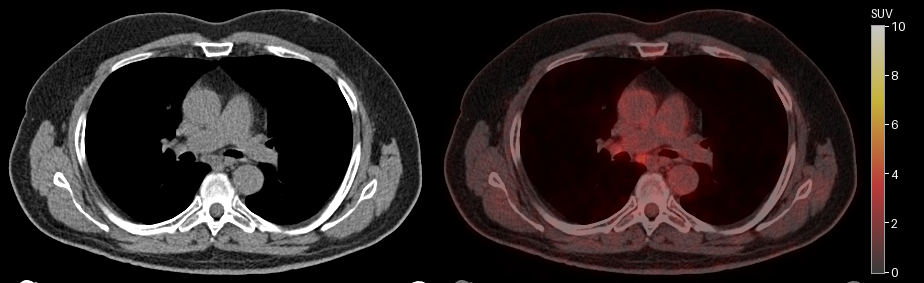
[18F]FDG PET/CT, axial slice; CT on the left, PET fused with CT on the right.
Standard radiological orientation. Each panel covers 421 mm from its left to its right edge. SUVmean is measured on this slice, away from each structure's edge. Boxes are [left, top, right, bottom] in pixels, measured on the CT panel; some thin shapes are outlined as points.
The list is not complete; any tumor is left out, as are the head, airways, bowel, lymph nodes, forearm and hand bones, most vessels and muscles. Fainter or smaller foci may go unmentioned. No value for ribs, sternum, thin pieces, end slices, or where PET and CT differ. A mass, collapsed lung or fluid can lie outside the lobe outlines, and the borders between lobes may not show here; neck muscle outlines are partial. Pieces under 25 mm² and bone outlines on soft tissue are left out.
Chest.
Anatomy and uptake:
- Left lower lobe: [245, 161, 344, 224]; SUVmean 0.5
- Right lower lobe: [101, 161, 209, 224]; SUVmean 0.6
- Left upper lobe: [221, 55, 352, 168]; SUVmean 0.4
- Right upper lobe: [85, 58, 215, 183]; SUVmean 0.4
- Aorta: [184, 89, 220, 122] and [233, 164, 263, 194]; SUVmean 1.7
- Pulmonary artery: [182, 95, 277, 162]; SUVmean 1.6
- Left deep back muscles: [219, 226, 261, 247]; SUVmean 0.8
- Right deep back muscles: [170, 226, 207, 247]; SUVmean 0.9
- Left scapula: outline 373,180 376,181 376,186 371,197 361,200 349,214 335,224 325,229 322,228 325,224 340,218 353,208 362,190
- Right scapula: outline 57,172 61,173 67,181 72,195 80,207 93,219 104,224 107,230 80,211 71,193 54,182 54,175
- Sternum: [200, 42, 232, 56]
- Vertebrae (parts of two levels): outline 210,175 226,178 233,191 230,208 249,221 252,231 245,231 230,220 218,224 225,213 224,204 218,200 207,208 212,220 201,220 187,230 179,228 204,208 202,188 and [208, 223, 223, 234]
- Right ribs: [111, 54, 150, 71] and [76, 115, 84, 167] and outline 197,196 200,207 172,231 133,233 108,216 113,215 131,225 158,225 183,212
- Left ribs: [274, 47, 310, 60] and [339, 80, 357, 111] and outline 358,146 354,177 335,210 317,227 304,233 284,233 310,225 327,210 344,182 and outline 235,198 251,213 277,226 281,231 262,230 256,227 235,209 233,205
A focus of increased uptake lies in the chest, near the midline, next to the right lower lobe and the pulmonary artery, at [203, 155, 210, 162]; peak SUV 4.1 in this picture.